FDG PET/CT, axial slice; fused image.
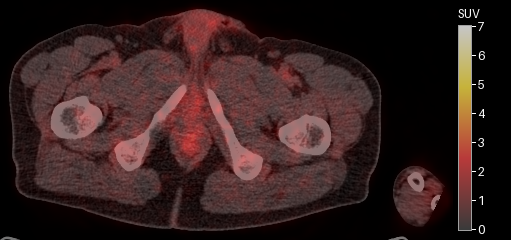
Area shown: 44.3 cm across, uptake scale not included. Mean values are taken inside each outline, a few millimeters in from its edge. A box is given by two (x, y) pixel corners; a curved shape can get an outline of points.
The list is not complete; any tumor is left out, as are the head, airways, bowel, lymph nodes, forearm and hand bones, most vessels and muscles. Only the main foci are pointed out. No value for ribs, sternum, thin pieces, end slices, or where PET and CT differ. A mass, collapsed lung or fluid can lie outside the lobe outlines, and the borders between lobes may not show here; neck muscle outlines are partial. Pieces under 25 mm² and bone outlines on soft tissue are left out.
Pelvis.
The left gluteus maximus is at (205, 162)-(341, 212), SUVmean about 0.6. Right gluteus maximus (41, 145)-(158, 201): SUVmean about 0.5. The right iliopsoas is at (81, 76)-(100, 96), SUVmean about 0.7. Left inferior pubic (ischiopubic) ramus and ischium, outline (205, 87) (220, 102) (224, 118) (237, 141) (245, 150) (261, 157) (260, 170) (253, 178) (242, 179) (234, 172) (230, 150), SUVmean about 1.1. Right inferior pubic (ischiopubic) ramus and ischium outline (182, 85) (186, 89) (177, 104) (160, 124) (150, 130) (140, 164) (130, 170) (122, 167) (114, 150) (117, 143) (144, 133) (154, 114): SUVmean about 1.1. Left femur (279, 114)-(330, 154): SUVmean about 0.8. Right femur, (50, 96)-(102, 139), SUVmean about 0.8.